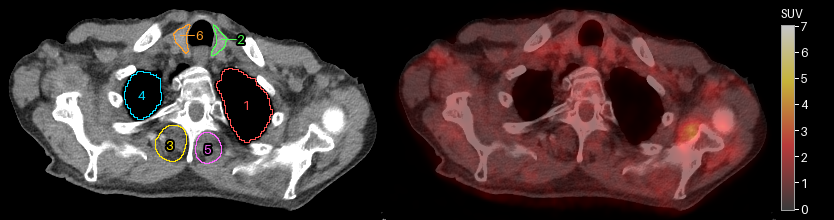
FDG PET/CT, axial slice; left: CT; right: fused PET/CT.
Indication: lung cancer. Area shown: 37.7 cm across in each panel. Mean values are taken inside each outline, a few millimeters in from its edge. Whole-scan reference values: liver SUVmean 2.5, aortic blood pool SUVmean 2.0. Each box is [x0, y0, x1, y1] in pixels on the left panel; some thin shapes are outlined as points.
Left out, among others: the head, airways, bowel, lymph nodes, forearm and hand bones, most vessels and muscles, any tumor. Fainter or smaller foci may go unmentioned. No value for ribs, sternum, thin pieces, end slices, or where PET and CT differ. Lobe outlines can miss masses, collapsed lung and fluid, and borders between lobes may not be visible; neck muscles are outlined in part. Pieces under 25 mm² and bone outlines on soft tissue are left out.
Lower neck and top of the chest.
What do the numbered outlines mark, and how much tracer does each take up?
1: left upper lobe, SUVmean 0.3, well below the liver
2: left thyroid lobe
3: right deep back muscles, SUVmean 1.0
4: right upper lobe, SUVmean 0.3, well below the liver
5: left deep back muscles, SUVmean 1.2
6: right thyroid lobe
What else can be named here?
Left clavicle: [242, 38, 264, 67]; SUVmean 0.9
Right clavicle: [133, 25, 159, 51]; SUVmean 1.0
Left humerus: [319, 106, 344, 136]
Left scapula: outline 311,124 318,124 331,135 333,146 312,154 309,166 295,184 293,197 284,196 291,177 285,165 269,164 251,173 235,171 238,166 259,159 271,159 281,143 302,137; SUVmean 1.3
Right scapula: outline 64,92 79,94 77,104 92,143 99,145 108,141 117,146 127,143 143,156 138,153 124,155 118,149 108,147 97,158 95,178 87,179 85,174 90,161 87,151 72,128 53,116 57,98; SUVmean 1.0
Vertebrae (parts of three levels): [179, 66, 206, 77] and [181, 77, 214, 102] and outline 186,103 193,123 202,119 204,107 208,105 209,115 220,128 217,131 205,128 194,137 190,160 187,160 190,140 184,126 163,121 166,116 180,111; SUVmean 1.6
Right ribs: [117, 66, 135, 79] and [110, 92, 123, 106] and outline 175,103 171,111 144,122 137,127 137,131 124,133 115,127 118,123 134,123 145,120
Left ribs: [256, 73, 273, 94] and [216, 102, 223, 118] and [271, 114, 282, 125] and [249, 143, 269, 154]
Focal uptake in the lower neck or upper chest, left of the midline, next to the left scapula, at [298, 126, 304, 136]: peak SUV 3.6 in this picture.